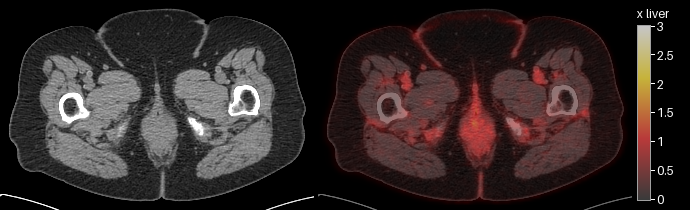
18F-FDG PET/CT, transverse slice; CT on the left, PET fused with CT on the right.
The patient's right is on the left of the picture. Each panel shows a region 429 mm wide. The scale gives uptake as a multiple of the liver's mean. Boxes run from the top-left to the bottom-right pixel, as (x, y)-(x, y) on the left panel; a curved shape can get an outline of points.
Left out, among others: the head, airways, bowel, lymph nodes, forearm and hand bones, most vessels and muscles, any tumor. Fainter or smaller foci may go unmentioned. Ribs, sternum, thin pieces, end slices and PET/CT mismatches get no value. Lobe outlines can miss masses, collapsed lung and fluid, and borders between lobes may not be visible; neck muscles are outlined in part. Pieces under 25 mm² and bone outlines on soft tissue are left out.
The slice passes through the pelvis.
Structures:
- Left gluteus maximus: (200, 122)-(270, 178); mean uptake 0.2 times the liver's
- Right gluteus maximus: (48, 130)-(124, 176); mean uptake 0.2 times the liver's
- Left inferior pubic (ischiopubic) ramus and ischium: (188, 117)-(203, 135)
- Left femur: (229, 85)-(259, 115); mean uptake 0.2 times the liver's
- Right femur: (59, 92)-(88, 123); mean uptake 0.2 times the liver's